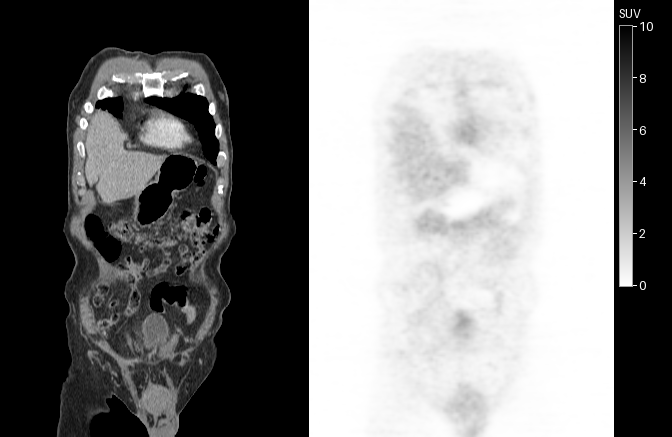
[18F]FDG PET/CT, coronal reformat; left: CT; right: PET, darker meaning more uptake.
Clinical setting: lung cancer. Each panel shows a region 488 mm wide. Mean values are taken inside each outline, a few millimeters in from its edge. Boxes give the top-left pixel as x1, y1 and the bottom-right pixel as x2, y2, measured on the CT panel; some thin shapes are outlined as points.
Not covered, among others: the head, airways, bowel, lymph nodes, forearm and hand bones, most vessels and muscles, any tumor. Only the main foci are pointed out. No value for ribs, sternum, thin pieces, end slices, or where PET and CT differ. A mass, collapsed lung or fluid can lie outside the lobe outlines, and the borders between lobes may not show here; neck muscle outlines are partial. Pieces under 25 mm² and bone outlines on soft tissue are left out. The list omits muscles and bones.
The plane lies in the front part of the trunk.
[{"structure": "urinary bladder", "location": "x1=143 y1=321 x2=166 y2=342", "uptake": "peak SUV 3.5 in this picture"}, {"structure": "liver", "location": "x1=84 y1=113 x2=166 y2=202", "uptake": "SUVmean 1.9"}, {"structure": "right middle lobe", "location": "x1=98 y1=103 x2=121 y2=117"}, {"structure": "left upper lobe", "location": "outline 188,94 190,96 198,96 206,101 206,112 214,124 212,136 217,143 214,164 204,155 199,133 191,121 167,112 150,102 150,99 159,101 160,99 179,98", "uptake": "SUVmean 0.6, well below the liver"}, {"structure": "right upper lobe", "location": "x1=98 y1=99 x2=120 y2=102"}, {"structure": "stomach", "location": "x1=136 y1=154 x2=198 y2=222", "uptake": "SUVmean 0.3, well below the liver"}, {"structure": "right ventricle", "location": "x1=144 y1=114 x2=189 y2=149", "uptake": "SUVmean 2.1, similar to the liver"}]